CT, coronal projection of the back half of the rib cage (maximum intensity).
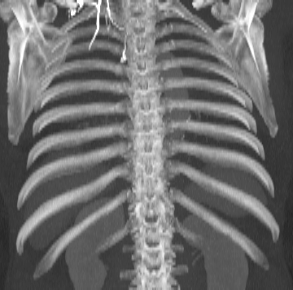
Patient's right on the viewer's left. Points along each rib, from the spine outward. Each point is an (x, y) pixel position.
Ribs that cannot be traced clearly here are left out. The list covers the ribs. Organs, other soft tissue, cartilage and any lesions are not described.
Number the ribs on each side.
Right rib 1: (109, 4) (88, 7)
Right rib 2: (109, 13) (68, 25)
Right rib 3: (110, 30) (89, 30)
Right rib 4: (111, 46) (90, 46) (70, 52)
Right rib 5: (112, 66) (91, 64) (70, 67)
Right rib 6: (114, 87) (93, 84) (73, 87)
Right rib 7: (116, 106) (96, 108) (75, 112)
Right rib 8: (118, 129) (97, 133) (77, 137)
Right rib 9: (119, 148) (98, 156) (78, 163)
Right rib 10: (119, 170) (99, 184) (79, 195)
Right rib 11: (121, 197) (101, 213) (81, 228)
Right rib 12: (123, 231) (103, 244)
Left rib 1: (167, 4)
Left rib 2: (167, 13) (209, 28)
Left rib 3: (168, 28) (189, 29)
Left rib 4: (169, 45) (190, 45) (211, 51)
Left rib 5: (170, 63) (191, 61) (212, 67)
Left rib 6: (172, 83) (193, 82) (214, 87)
Left rib 7: (174, 103) (195, 105) (217, 109)
Left rib 8: (176, 123) (197, 127) (218, 132)
Left rib 9: (177, 146) (198, 151) (219, 156)
Left rib 10: (178, 167) (199, 178) (220, 188)
Left rib 11: (179, 197) (201, 212) (222, 227)
Left rib 12: (181, 228) (203, 242)